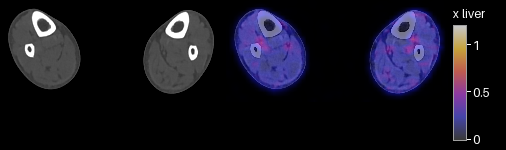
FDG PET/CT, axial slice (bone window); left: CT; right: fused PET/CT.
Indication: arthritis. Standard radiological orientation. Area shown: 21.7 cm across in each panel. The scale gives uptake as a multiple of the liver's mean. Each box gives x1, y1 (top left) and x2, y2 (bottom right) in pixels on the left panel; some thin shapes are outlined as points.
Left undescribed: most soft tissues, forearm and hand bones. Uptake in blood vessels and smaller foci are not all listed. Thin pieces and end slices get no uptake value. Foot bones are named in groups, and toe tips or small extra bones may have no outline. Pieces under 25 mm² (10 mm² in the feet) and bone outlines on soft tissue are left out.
The slice passes through the lower legs.
Left fibula: x1=189 y1=45 x2=199 y2=61. Right fibula at x1=24 y1=43 x2=34 y2=58. The left tibia is at x1=166 y1=11 x2=189 y2=39, mean uptake 0.1 times the liver's. The right tibia is at x1=31 y1=9 x2=56 y2=38, mean uptake 0.1 times the liver's.